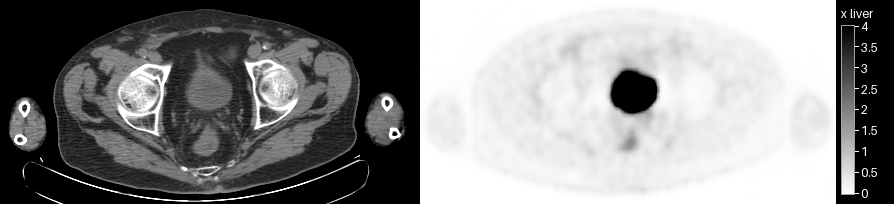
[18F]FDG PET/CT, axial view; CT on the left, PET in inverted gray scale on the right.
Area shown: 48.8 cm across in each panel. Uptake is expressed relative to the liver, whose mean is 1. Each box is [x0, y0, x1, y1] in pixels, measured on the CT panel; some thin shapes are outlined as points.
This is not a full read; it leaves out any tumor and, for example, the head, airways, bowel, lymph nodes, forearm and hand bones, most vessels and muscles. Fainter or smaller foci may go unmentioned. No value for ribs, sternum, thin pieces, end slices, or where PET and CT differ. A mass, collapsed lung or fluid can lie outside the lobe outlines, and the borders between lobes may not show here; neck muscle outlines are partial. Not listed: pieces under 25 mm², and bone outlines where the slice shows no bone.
Pelvis.
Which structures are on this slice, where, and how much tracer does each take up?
The bladder is at [189, 67, 231, 107], peak above the display maximum of 4 x liver. The left external iliac or femoral artery is at [262, 42, 270, 49]. Right external iliac or femoral artery at [138, 49, 148, 57]. Left external iliac or femoral vein: [248, 45, 261, 58]. Right external iliac or femoral vein at [148, 53, 161, 63]. The left gluteus maximus is at outline 325,118 327,122 299,151 247,173 231,171 273,136 298,125, about 0.3 x liver. Right gluteus maximus, outline 92,129 114,133 142,147 175,166 183,173 184,178 140,169 116,160 89,134 88,131, about 0.3 x liver. Left gluteus medius, [310, 62, 346, 117], about 0.3 x liver. Right gluteus medius, [64, 76, 96, 123], about 0.3 x liver. Left gluteus minimus outline 320,59 325,62 321,89 305,111 296,113 295,108 306,92 314,76 315,64: about 0.3 x liver. Right gluteus minimus, outline 91,76 95,79 98,92 115,110 120,121 107,116 89,100 87,82, about 0.3 x liver. Left iliopsoas muscle, [265, 42, 308, 63], about 0.3 x liver. Right iliopsoas muscle, [102, 50, 141, 68], about 0.4 x liver. Left iliac bone and acetabulum, [246, 60, 297, 128], about 0.2 x liver. Right iliac bone and acetabulum [119, 64, 169, 135]: about 0.3 x liver. Coccyx or lowest sacrum at [181, 166, 219, 176]. The left femur is at [261, 72, 296, 109], about 0.1 x liver. Right femur [116, 76, 157, 112]: about 0.2 x liver.